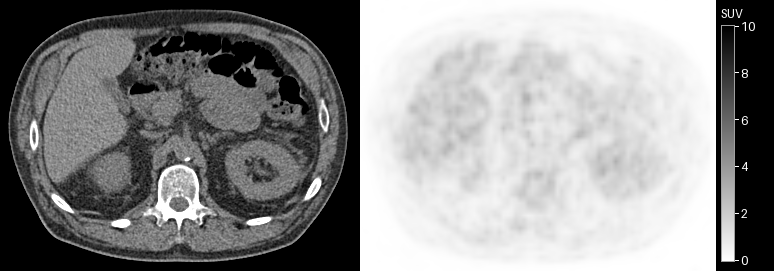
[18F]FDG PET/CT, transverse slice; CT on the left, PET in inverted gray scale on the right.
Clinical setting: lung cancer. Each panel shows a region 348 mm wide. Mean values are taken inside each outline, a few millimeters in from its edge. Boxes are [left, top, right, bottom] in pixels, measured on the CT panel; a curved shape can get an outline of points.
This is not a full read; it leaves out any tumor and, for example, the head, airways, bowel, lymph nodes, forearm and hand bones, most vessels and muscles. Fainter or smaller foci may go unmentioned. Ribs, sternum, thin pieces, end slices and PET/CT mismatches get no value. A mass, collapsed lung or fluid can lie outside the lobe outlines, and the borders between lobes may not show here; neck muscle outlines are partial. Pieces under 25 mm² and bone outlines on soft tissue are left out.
Abdomen.
Anatomy and uptake:
Left adrenal gland: [206, 133, 230, 142]
Gallbladder: [102, 77, 125, 105]; SUVmean 1.8
Left kidney: [225, 140, 301, 199]; SUVmean 1.8
Right kidney: [91, 153, 128, 188]; SUVmean 1.5
Liver: [43, 36, 135, 182]; SUVmean 1.9
Pancreas: [151, 89, 181, 124]; SUVmean 1.9
Aorta: [173, 137, 196, 159]; SUVmean 1.3
Inferior vena cava: [142, 131, 158, 138]
Portal and splenic vein: [174, 108, 179, 113]
Left deep back muscles: [185, 216, 255, 249]; SUVmean 0.7
Right deep back muscles: [91, 220, 175, 247]; SUVmean 0.9
Vertebra: [145, 165, 212, 229]; SUVmean 1.7
Right ribs: [29, 119, 38, 148] and [51, 194, 71, 212] and [111, 220, 128, 225]
Left ribs: [319, 100, 329, 130] and [305, 177, 321, 198] and [248, 217, 270, 224]